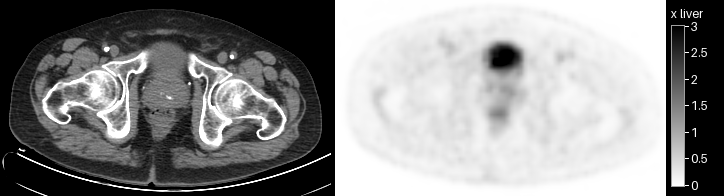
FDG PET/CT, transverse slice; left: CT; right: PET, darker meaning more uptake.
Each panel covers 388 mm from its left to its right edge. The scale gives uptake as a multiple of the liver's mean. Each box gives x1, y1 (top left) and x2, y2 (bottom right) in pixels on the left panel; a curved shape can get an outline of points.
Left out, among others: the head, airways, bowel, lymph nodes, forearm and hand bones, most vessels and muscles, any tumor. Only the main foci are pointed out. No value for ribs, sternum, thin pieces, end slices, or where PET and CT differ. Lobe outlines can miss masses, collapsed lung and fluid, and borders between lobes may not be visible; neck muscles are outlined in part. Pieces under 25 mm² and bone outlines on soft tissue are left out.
The slice passes through the pelvis.
Urinary bladder, x1=148 y1=42 x2=187 y2=80, peak above 3 times the liver's mean, the top of the scale. Left femoral artery at x1=229 y1=51 x2=237 y2=59. The right femoral artery is at x1=102 y1=44 x2=108 y2=51. Left femoral vein: x1=217 y1=52 x2=227 y2=63. Right femoral vein: x1=109 y1=46 x2=118 y2=56. Left gluteus maximus x1=174 y1=135 x2=292 y2=168: mean uptake 0.2 times the liver's. The right gluteus maximus is at x1=50 y1=126 x2=138 y2=165, mean uptake 0.3 times the liver's. Left iliopsoas x1=238 y1=59 x2=264 y2=89: mean uptake 0.3 times the liver's. The right iliopsoas is at x1=73 y1=48 x2=98 y2=65, mean uptake 0.3 times the liver's. Left acetabulum, superior pubic ramus and ischium, x1=190 y1=56 x2=231 y2=146, mean uptake 0.4 times the liver's. The right acetabulum, superior pubic ramus and ischium are at outline 142,52 146,53 145,66 127,82 129,130 122,137 109,137 107,125 97,113 121,98 123,86 118,77 106,72 102,66 112,61 130,60, mean uptake 0.4 times the liver's. Left femur, x1=215 y1=78 x2=285 y2=139, mean uptake 0.1 times the liver's. Right femur x1=43 y1=69 x2=117 y2=124: mean uptake 0.2 times the liver's.
Increased uptake in or close to the urinary bladder lies at x1=155 y1=45 x2=184 y2=69; peak above 3 times the liver's mean, the top of the scale.